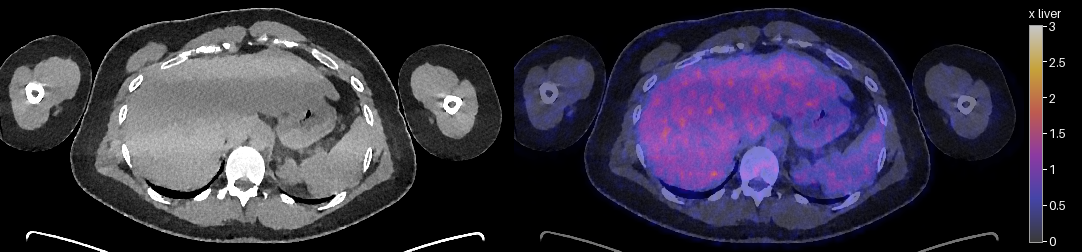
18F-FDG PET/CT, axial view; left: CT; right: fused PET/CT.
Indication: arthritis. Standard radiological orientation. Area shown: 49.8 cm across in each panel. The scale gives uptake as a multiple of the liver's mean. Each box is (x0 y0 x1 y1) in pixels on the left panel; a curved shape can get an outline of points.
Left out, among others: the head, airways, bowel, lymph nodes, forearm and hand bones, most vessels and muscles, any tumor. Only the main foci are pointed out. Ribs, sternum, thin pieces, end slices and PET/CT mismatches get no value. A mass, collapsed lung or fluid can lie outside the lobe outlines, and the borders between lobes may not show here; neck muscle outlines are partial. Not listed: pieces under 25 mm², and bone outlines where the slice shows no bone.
Abdomen.
| Structure | Location | Uptake |
|---|---|---|
| left kidney | (276 164 300 185) | - |
| liver | (126 52 337 189) | mean uptake on this slice 1.0 times the whole liver's mean |
| left lower lobe | (304 199 324 203) | - |
| right lower lobe | (153 187 203 198) | - |
| spleen | (288 116 367 195) | mean uptake 0.7 times the liver's |
| stomach | (278 95 337 149) | mean uptake 0.7 times the liver's |
| aorta | (250 129 272 149) | mean uptake 0.7 times the liver's |
| inferior vena cava | (224 127 234 137) | - |
| left deep back muscles | (248 198 308 226) | mean uptake 0.2 times the liver's |
| right deep back muscles | (183 198 239 221) | mean uptake 0.2 times the liver's |
| left humerus | (444 95 461 114) | mean uptake 0.2 times the liver's |
| right humerus | (24 83 43 103) | mean uptake 0.2 times the liver's |
| vertebra | (226 146 264 206) and (218 190 225 198) | mean uptake 0.8 times the liver's |
| right ribs | (161 51 190 67) and (129 76 142 90) and (120 105 126 121) and (121 144 131 166) and (147 188 168 203) and (194 189 212 200) | - |
| left ribs | (312 50 337 67) and (351 76 362 90) and (363 105 373 124) and (365 148 371 170) and (318 191 345 209) and (280 194 294 203) | - |